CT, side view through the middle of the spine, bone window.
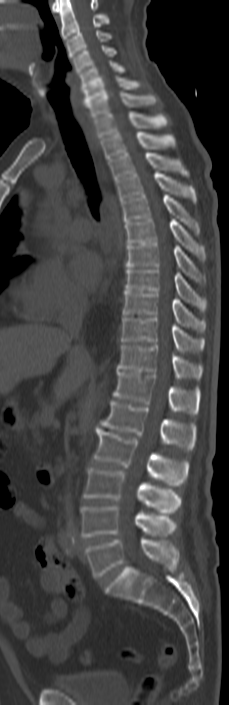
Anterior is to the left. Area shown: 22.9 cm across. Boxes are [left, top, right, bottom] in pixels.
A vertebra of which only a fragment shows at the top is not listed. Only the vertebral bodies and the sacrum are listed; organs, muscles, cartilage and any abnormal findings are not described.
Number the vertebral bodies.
Vertebral levels from the top down:
- C2: [59, 0, 79, 38] (cut by the top edge)
- C3: [67, 36, 84, 53]
- C4: [74, 53, 91, 69]
- C5: [81, 69, 97, 85]
- C6: [84, 81, 103, 98]
- C7: [89, 99, 108, 115]
- T1: [97, 115, 115, 134]
- T2: [102, 137, 124, 155]
- T3: [110, 156, 133, 176]
- T4: [116, 177, 142, 197]
- T5: [122, 198, 150, 220]
- T6: [126, 222, 156, 242]
- T7: [128, 246, 159, 266]
- T8: [128, 270, 159, 290]
- T9: [123, 294, 158, 314]
- T10: [122, 318, 158, 341]
- T11: [120, 345, 158, 371]
- T12: [116, 373, 155, 401]
- L1: [107, 404, 145, 431]
- L2: [97, 432, 135, 464]
- L3: [84, 471, 122, 497]
- L4: [81, 507, 118, 536]
- L5: [87, 542, 122, 575]
- Sacrum and coccyx: [106, 564, 201, 695]